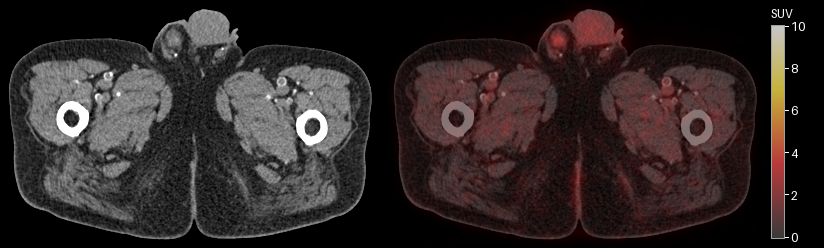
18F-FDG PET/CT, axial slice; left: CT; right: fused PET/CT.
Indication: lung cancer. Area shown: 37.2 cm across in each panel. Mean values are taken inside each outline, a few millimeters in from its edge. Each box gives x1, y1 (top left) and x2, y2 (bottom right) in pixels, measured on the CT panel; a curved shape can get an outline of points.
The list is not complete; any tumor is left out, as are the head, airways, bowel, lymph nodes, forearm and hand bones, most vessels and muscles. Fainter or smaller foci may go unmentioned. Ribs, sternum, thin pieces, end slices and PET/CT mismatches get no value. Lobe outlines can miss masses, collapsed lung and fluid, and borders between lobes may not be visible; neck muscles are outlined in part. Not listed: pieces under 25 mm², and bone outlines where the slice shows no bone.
Upper thighs.
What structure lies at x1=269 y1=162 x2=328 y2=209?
Left gluteus maximus, SUVmean 0.6.
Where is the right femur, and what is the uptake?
At x1=56 y1=101 x2=88 y2=136; SUVmean 0.6.
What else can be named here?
Right gluteus maximus: x1=49 y1=155 x2=111 y2=209; SUVmean 0.6
Left femur: x1=296 y1=110 x2=327 y2=145; SUVmean 0.7